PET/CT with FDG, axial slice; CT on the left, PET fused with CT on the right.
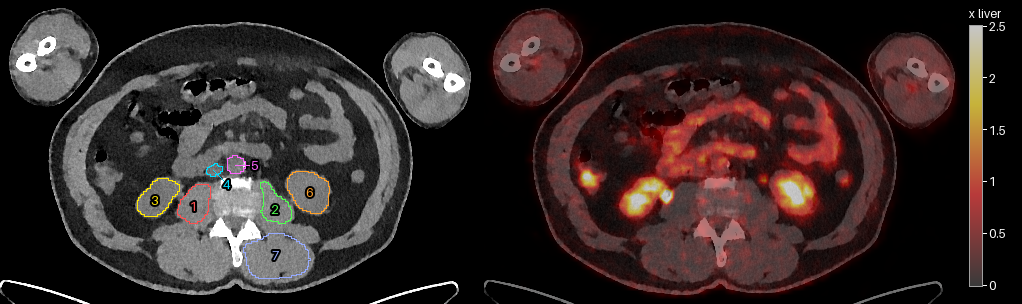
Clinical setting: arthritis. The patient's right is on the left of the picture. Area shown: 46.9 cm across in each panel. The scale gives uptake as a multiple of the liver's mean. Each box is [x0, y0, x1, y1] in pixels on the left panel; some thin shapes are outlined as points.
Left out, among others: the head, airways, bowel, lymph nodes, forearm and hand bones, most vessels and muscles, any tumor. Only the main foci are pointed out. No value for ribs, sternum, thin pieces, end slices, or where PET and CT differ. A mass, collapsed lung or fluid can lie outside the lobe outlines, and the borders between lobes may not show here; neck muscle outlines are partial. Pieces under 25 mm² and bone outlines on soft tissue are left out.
Abdominal level.
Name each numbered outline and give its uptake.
1: right psoas muscle, about 0.1 x liver away from the focus
2: left psoas muscle, about 0.2 x liver
3: right kidney, about 2.1 x liver
4: IVC
5: aorta, about 0.8 x liver
6: left kidney, about 2.0 x liver
7: left paraspinal muscles, about 0.2 x liver
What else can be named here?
Right paraspinal muscles: [160, 235, 228, 278]; about 0.2 x liver
Vertebrae (parts of two levels): [213, 178, 257, 214] and [209, 218, 223, 237] and [246, 220, 260, 239] and outline 223,226 238,241 237,248 243,257 242,262 238,265 233,263 232,246 229,240 223,236 216,236 and [239, 227, 252, 239]
On PET there is increased uptake at [297, 181, 319, 204] and [320, 187, 325, 193], in or next to the left kidney (highest among them: peak above the display maximum of 2.5 x liver). Increased uptake in or close to the right kidney lies at [145, 193, 163, 209] and [158, 181, 174, 190]; highest among them: peak above the display maximum of 2.5 x liver.
A focus of increased uptake lies over the right psoas muscle, at [177, 190, 187, 202]; peak above the display maximum of 2.5 x liver.
There is increased uptake outside the named organs at [98, 173, 107, 181] (peak above the display maximum of 2.5 x liver).